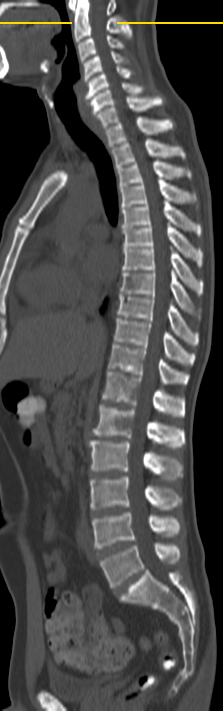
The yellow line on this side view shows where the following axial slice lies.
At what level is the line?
The line crosses the C2 vertebral body.
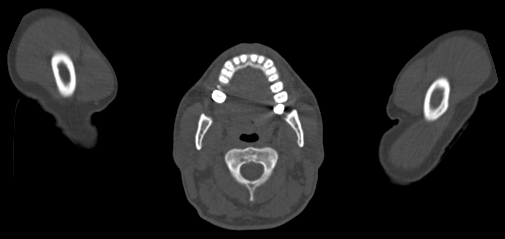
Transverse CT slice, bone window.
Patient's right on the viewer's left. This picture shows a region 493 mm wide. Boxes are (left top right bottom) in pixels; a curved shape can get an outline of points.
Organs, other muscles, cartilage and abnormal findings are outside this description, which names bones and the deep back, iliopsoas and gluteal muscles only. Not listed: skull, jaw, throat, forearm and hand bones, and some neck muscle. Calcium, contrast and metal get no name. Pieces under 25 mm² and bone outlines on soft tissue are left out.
C2 vertebra at (225 148 276 200). The left humerus is at (423 76 449 122). Right humerus at (51 50 76 97).